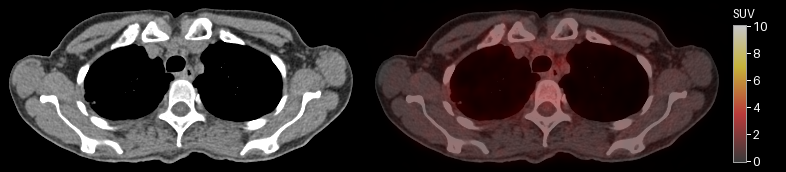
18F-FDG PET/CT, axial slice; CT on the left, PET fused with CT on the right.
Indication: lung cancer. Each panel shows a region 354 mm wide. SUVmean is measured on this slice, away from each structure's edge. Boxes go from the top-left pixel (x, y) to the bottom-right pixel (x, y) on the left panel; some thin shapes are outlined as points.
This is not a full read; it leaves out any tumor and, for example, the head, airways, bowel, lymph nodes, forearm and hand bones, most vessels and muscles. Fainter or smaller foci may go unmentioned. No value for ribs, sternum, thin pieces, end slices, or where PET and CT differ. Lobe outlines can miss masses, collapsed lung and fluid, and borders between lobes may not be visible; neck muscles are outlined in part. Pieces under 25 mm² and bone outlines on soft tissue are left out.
Chest.
Structures:
- Upper lobe of the left lung: (193, 41) to (281, 120); mean SUV 0.5
- Upper lobe of the right lung: (85, 44) to (172, 119); mean SUV 0.7
- Left paraspinal muscles: (185, 124) to (215, 145); mean SUV 0.7
- Right paraspinal muscles: (142, 123) to (175, 145); mean SUV 0.8
- Left clavicle: (185, 19) to (211, 39); mean SUV 0.9
- Right clavicle: (141, 21) to (167, 42); mean SUV 1.1
- Left scapula: outline (318, 91) (319, 96) (309, 100) (302, 114) (280, 133) (276, 149) (265, 152) (252, 148) (242, 153) (248, 142) (268, 137) (292, 120) (300, 111) (306, 92); mean SUV 0.7
- Right scapula: outline (43, 95) (53, 95) (61, 114) (84, 135) (98, 142) (102, 138) (113, 141) (121, 151) (117, 152) (104, 143) (98, 144) (92, 152) (83, 150) (79, 135) (63, 120) (53, 103) (41, 101)
- Vertebra: outline (179, 80) (191, 84) (194, 109) (204, 117) (204, 120) (190, 123) (181, 132) (180, 145) (178, 130) (159, 117) (167, 111) (170, 89); mean SUV 1.6
- Right ribs: (112, 23) to (138, 49) and (78, 66) to (87, 83) and (78, 103) to (87, 114) and (91, 117) to (112, 128)
- Left ribs: (219, 30) to (243, 45) and (272, 55) to (284, 76) and (275, 97) to (286, 114) and (245, 120) to (263, 128)